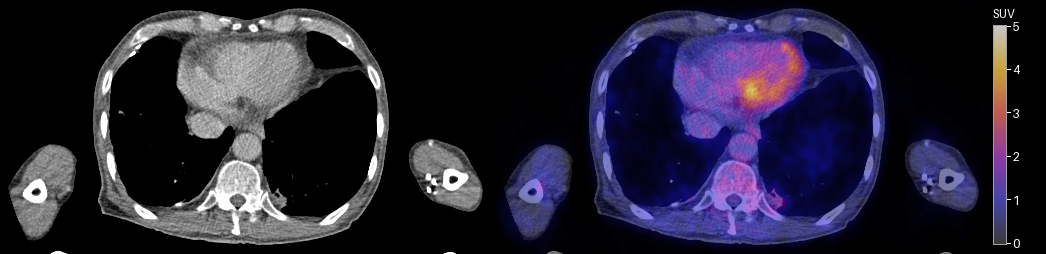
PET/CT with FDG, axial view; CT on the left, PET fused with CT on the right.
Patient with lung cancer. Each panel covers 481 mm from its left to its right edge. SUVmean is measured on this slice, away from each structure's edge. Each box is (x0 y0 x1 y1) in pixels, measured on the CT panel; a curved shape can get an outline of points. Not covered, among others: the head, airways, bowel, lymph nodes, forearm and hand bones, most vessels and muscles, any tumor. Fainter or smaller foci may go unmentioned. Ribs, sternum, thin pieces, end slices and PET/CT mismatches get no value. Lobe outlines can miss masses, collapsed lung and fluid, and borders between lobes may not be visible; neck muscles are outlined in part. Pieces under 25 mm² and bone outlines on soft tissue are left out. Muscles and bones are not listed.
The slice passes through the chest.
[{"structure": "left lower lobe", "location": "(262 69 375 214)", "uptake": "SUVmean 0.4"}, {"structure": "right lower lobe", "location": "(110 68 233 208)", "uptake": "SUVmean 0.4"}, {"structure": "right middle lobe", "location": "(117 37 178 84)", "uptake": "SUVmean 0.4"}, {"structure": "left upper lobe", "location": "(308 32 358 67)", "uptake": "SUVmean 0.4"}, {"structure": "myocardium", "location": "(250 43 304 105)", "uptake": "SUVmean 2.7"}, {"structure": "right atrium", "location": "(182 69 226 110)", "uptake": "SUVmean 1.3"}, {"structure": "left ventricle", "location": "(283 59 289 67)"}, {"structure": "right ventricle", "location": "(205 42 286 99)", "uptake": "SUVmean 1.6"}, {"structure": "aorta", "location": "(233 132 261 159)", "uptake": "SUVmean 1.3"}, {"structure": "inferior vena cava", "location": "(190 114 224 138)", "uptake": "SUVmean 1.4"}]